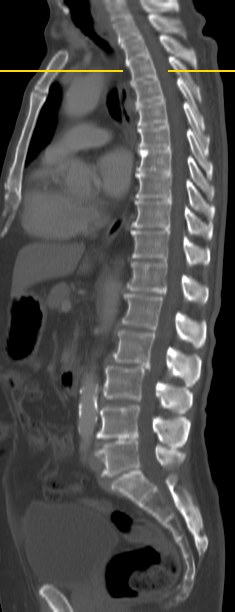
Sagittal CT along the spine; the yellow line, broken over the vertebra, marks the level of the next picture.
The slice is at T4.
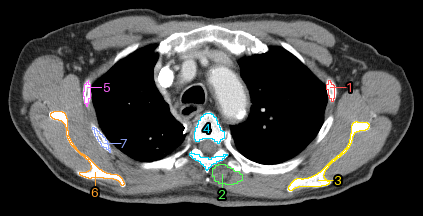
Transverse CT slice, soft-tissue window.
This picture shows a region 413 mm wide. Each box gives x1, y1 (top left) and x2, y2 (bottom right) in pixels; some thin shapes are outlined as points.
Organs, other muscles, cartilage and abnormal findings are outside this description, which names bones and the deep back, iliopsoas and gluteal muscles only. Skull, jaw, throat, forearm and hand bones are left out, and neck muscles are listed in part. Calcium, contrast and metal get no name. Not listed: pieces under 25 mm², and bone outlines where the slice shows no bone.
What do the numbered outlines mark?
1: left rib 3
2: left paraspinal muscles
3: left scapula
4: T4
5: right rib 3
6: right scapula
7: right rib 4
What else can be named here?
Part of T5: x1=229 y1=161 x2=239 y2=170 and x1=175 y1=159 x2=185 y2=166 and x1=215 y1=150 x2=225 y2=155 and x1=192 y1=150 x2=200 y2=155
Left rib 1: x1=260 y1=44 x2=267 y2=52
Left rib 2: x1=281 y1=44 x2=304 y2=63
Left rib 4: x1=317 y1=117 x2=331 y2=141
Left rib 5: outline 228,134 232,148 252,162 261,165 279,165 292,161 299,163 284,172 245,171 224,144
Right rib 1: x1=157 y1=40 x2=165 y2=52
Right rib 2: x1=115 y1=45 x2=136 y2=61
Right rib 5: x1=145 y1=138 x2=190 y2=168
Sternum: x1=182 y1=25 x2=239 y2=51
Right paraspinal muscles: x1=171 y1=162 x2=202 y2=183